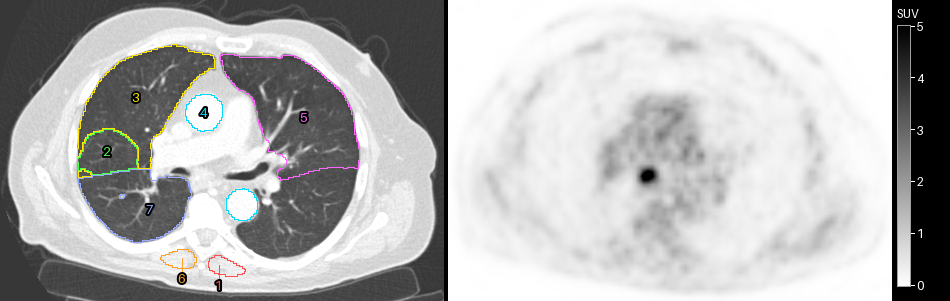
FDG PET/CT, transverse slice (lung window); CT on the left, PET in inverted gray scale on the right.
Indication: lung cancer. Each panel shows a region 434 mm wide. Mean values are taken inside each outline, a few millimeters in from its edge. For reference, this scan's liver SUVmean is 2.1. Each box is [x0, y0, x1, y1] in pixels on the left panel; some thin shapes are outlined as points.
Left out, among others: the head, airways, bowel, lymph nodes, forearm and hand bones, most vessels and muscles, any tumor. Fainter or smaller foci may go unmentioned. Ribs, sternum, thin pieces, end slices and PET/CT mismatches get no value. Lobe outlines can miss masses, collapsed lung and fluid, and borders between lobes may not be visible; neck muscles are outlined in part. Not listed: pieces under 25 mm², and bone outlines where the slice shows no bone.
Chest.
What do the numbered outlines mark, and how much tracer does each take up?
1: left paraspinal muscles, mean SUV 0.9
2: middle lobe of the right lung, mean SUV 0.3, well below the liver
3: upper lobe of the right lung, mean SUV 0.3, well below the liver
4: aorta, mean SUV 1.5, below the liver
5: upper lobe of the left lung, mean SUV 0.3, well below the liver
6: right paraspinal muscles, mean SUV 0.9
7: lower lobe of the right lung, mean SUV 0.4, well below the liver
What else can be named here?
Lower lobe of the left lung: [235, 168, 358, 257]; mean SUV 0.3, well below the liver
Pulmonary artery: [155, 95, 253, 171] and [268, 178, 279, 190]; mean SUV 1.6, below the liver
Left scapula: outline 381,212 387,218 381,227 362,234 345,252 332,259 325,259 329,254 336,254 346,248 355,237 370,226
Right scapula: outline 37,166 47,173 57,195 79,217 72,215 59,204 40,180 36,171
Sternum: [217, 37, 250, 52]
Vertebrae (parts of two levels): [191, 197, 224, 231] and [188, 234, 197, 242] and [212, 237, 225, 245] and [189, 241, 216, 259]; mean SUV 1.5
Right ribs: [128, 40, 159, 54] and [78, 74, 97, 102] and [69, 129, 76, 173] and outline 86,214 106,234 132,245 169,237 179,232 187,220 190,229 171,241 165,252 131,251 115,247 101,236
Left ribs: [306, 54, 339, 85] and [355, 115, 367, 145] and [355, 164, 367, 199] and outline 348,218 341,236 324,253 297,268 243,263 240,253 223,235 228,227 229,233 255,254 288,263 304,258
Focal uptake in the chest, near the midline, at [191, 168, 208, 183]: peak above the display maximum of SUV 5.